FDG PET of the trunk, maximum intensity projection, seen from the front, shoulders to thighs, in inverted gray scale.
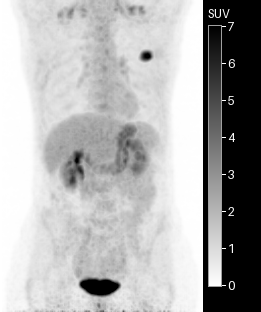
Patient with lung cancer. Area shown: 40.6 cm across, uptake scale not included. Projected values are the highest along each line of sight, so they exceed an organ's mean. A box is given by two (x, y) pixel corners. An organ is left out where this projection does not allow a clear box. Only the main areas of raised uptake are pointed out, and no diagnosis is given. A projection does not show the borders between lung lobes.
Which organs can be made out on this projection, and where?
Visible uptake, head to foot:
- Liver: (43, 113)-(132, 183); projected value about SUV 2.4
- Left kidney: (118, 136)-(153, 185); peak SUV 5.4 in this picture
- Right kidney: (57, 148)-(87, 197); peak above SUV 7, the top of the scale
- Urinary bladder: (78, 275)-(121, 297); peak above SUV 7, the top of the scale
A focus of increased uptake lies in the left lung field, in or next to the left upper lobe, at (139, 50)-(153, 62); peak above SUV 7, the top of the scale. A focus of increased uptake lies in the lower neck, left of the midline, at (127, 5)-(135, 14); peak SUV 4.0 in this picture. Focal uptake in the lower neck or upper chest, right of the midline, at (67, 7)-(74, 18): peak SUV 3.6 in this picture. There is a focus of increased uptake in the lower neck, left of the midline (peak SUV 3.5 in this picture), at (138, 5)-(144, 14).